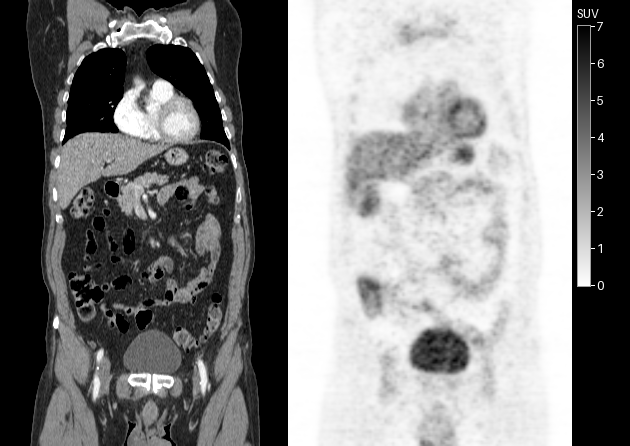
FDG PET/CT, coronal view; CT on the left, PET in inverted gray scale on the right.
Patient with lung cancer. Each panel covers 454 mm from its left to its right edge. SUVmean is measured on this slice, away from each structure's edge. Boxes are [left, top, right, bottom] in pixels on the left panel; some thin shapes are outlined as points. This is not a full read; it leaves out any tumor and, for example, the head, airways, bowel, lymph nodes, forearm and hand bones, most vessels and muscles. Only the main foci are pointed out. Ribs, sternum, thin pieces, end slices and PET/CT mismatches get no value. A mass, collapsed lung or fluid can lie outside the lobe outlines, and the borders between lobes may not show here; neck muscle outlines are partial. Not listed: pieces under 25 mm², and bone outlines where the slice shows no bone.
The plane lies in the middle of the trunk.
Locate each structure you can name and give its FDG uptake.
Outlined structures:
Urinary bladder: [123, 332, 180, 372]; peak SUV 6.9 in this picture
Liver: [56, 133, 166, 207]; SUVmean about 2.8
Left lower lobe: [221, 142, 229, 149]
Right middle lobe: [63, 90, 122, 141]; SUVmean about 0.5, well below the liver
Left upper lobe: [147, 45, 227, 141]; SUVmean about 0.5, well below the liver
Right upper lobe: [68, 49, 125, 98]; SUVmean about 0.4, well below the liver
Pancreas: outline 146,172 150,174 154,172 160,176 166,176 167,181 163,185 150,183 149,185 134,186 133,205 130,213 126,215 122,211 117,197 122,194 123,187; SUVmean about 1.8, below the liver
Stomach: [164, 148, 187, 166]; SUVmean about 3.9, above the liver
Myocardium: [155, 96, 200, 143]; SUVmean about 3.3, above the liver
Right atrium: [113, 92, 144, 136]; SUVmean about 2.3, below the liver
Left ventricle: [165, 103, 193, 138]; SUVmean about 3.0, similar to the liver
Right ventricle: [136, 88, 173, 141]; SUVmean about 2.3, below the liver
Left external iliac or femoral artery: [198, 360, 206, 385]; SUVmean about 1.7, below the liver
Right external iliac or femoral artery: [93, 350, 102, 391]
Left femoral vein: [192, 371, 198, 387]
Right external iliac or femoral vein: [101, 358, 109, 389]; SUVmean about 1.3, below the liver
Portal and splenic vein: [134, 187, 142, 192] and [106, 159, 112, 162]
Pulmonary artery: [152, 79, 171, 89]; SUVmean about 1.8, below the liver
Left iliopsoas: [217, 337, 234, 378]
Right iliopsoas: [63, 334, 89, 379]; SUVmean about 0.6
Left pubic bone: [153, 375, 173, 391]; SUVmean about 1.6
Right pubic bone: [129, 373, 149, 389]; SUVmean about 1.4
Right ilium: [54, 319, 57, 327]
Left clavicle: [160, 19, 164, 23]
Right clavicle: [109, 21, 114, 27]
Sternum: [111, 21, 161, 46]
Right ribs: [94, 43, 105, 51] and [77, 56, 83, 65] and [68, 73, 73, 83] and [63, 92, 67, 100] and [62, 111, 65, 121] and [60, 129, 64, 141] and [54, 157, 59, 168] and [54, 189, 55, 200] and [55, 216, 60, 220]
Left ribs: [161, 26, 169, 42] and [175, 37, 185, 46] and [196, 52, 201, 63] and [207, 73, 212, 83] and [215, 92, 220, 102] and [221, 111, 225, 121] and [224, 127, 230, 140] and [231, 156, 235, 168] and [236, 189, 240, 201]
There is increased uptake outside the named organs at [76, 281, 90, 289] (peak SUV 5.0 in this picture). Uptake is also increased at [76, 199, 82, 209] (peak SUV 4.5 in this picture).